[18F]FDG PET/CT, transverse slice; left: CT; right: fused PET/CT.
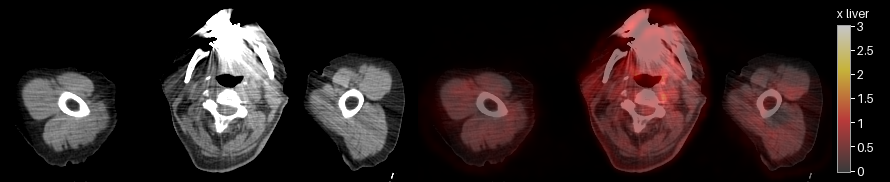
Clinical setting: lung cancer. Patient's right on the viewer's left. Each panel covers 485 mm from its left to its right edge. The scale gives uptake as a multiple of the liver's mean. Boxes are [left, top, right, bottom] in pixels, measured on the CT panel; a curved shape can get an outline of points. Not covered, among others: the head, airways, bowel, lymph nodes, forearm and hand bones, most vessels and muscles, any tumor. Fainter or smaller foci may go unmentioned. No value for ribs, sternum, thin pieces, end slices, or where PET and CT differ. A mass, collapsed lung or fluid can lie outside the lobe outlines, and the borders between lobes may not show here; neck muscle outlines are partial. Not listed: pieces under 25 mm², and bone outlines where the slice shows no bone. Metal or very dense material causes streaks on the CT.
Level of the upper cervical spine.
Left humerus, [339, 89, 363, 117], mean uptake 0.4 times the liver's. The right humerus is at [58, 92, 88, 116], mean uptake 0.3 times the liver's. Cervical vertebrae (parts of two levels): [224, 89, 232, 93] and outline 205,91 208,92 203,97 207,107 211,106 224,117 236,113 240,116 231,119 221,131 217,131 214,116 202,103 201,96 and [217, 92, 246, 116] and [207, 100, 215, 107].